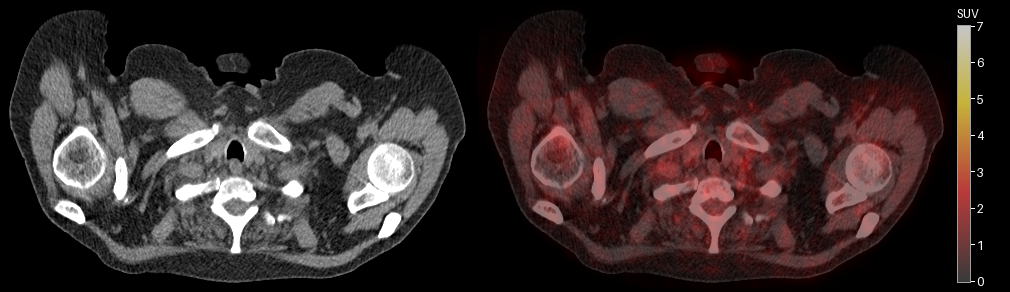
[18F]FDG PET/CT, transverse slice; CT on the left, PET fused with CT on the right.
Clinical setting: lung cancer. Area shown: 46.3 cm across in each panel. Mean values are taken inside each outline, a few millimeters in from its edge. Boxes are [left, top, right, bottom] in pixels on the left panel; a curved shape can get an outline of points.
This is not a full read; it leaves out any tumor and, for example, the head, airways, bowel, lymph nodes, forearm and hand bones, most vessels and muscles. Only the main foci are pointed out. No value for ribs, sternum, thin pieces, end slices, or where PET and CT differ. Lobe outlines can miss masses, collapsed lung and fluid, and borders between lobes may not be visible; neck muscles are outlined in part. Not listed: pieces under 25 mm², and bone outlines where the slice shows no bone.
Level of the thoracic inlet.
[{"structure": "left thyroid lobe", "location": "[242, 140, 259, 165]"}, {"structure": "right thyroid lobe", "location": "[211, 141, 227, 160]"}, {"structure": "left deep back muscles", "location": "[243, 219, 276, 248]", "uptake": "SUVmean 0.8"}, {"structure": "right deep back muscles", "location": "[194, 216, 228, 243]", "uptake": "SUVmean 0.9"}, {"structure": "left clavicle", "location": "[248, 122, 291, 151]", "uptake": "SUVmean 1.2"}, {"structure": "right clavicle", "location": "[167, 125, 219, 157]", "uptake": "SUVmean 0.9"}, {"structure": "left humerus", "location": "[367, 143, 414, 194]", "uptake": "SUVmean 1.0"}, {"structure": "right humerus", "location": "[53, 126, 105, 188]", "uptake": "SUVmean 1.0"}, {"structure": "left scapula", "location": "[348, 182, 390, 214] and [379, 213, 400, 237]", "uptake": "SUVmean 1.0"}, {"structure": "right scapula", "location": "[108, 159, 127, 202] and [55, 200, 84, 223]", "uptake": "SUVmean 1.1"}, {"structure": "vertebrae (parts of two levels)", "location": "outline 231,178 245,179 255,192 251,200 231,197 218,204 231,216 242,216 256,207 255,214 239,233 238,252 231,251 234,245 231,226 211,208 222,182 and [265, 213, 273, 223]", "uptake": "SUVmean 1.6"}, {"structure": "right rib", "location": "[176, 184, 212, 200]"}, {"structure": "left ribs", "location": "[282, 181, 301, 196] and [278, 214, 287, 220]"}]